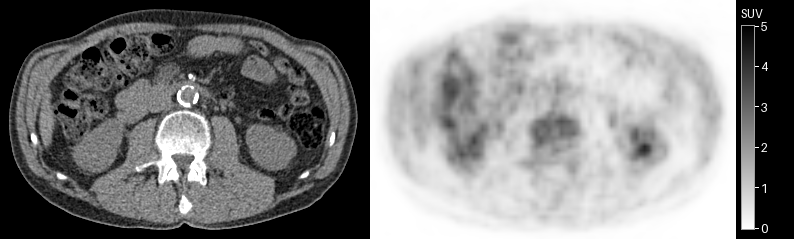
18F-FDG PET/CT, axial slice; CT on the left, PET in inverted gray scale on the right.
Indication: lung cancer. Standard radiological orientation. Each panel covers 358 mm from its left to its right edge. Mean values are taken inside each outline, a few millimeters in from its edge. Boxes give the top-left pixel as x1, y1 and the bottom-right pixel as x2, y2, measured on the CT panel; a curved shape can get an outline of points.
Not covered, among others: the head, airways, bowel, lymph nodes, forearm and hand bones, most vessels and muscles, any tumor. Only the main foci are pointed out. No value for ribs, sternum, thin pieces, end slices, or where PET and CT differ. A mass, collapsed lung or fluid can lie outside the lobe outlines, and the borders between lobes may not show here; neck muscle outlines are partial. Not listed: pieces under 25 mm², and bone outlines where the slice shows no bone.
Abdominal level.
Left kidney x1=246 y1=124 x2=296 y2=169: SUVmean 2.3. Right kidney, x1=74 y1=122 x2=122 y2=172, SUVmean 2.6. Liver x1=40 y1=90 x2=54 y2=146: SUVmean 1.6. The aorta is at x1=177 y1=85 x2=197 y2=104, SUVmean 1.8. Inferior vena cava at x1=149 y1=96 x2=171 y2=112. Left deep back muscles x1=194 y1=176 x2=267 y2=220: SUVmean 0.7. The right deep back muscles are at x1=100 y1=176 x2=176 y2=220, SUVmean 0.6. Left psoas, x1=212 y1=116 x2=237 y2=164, SUVmean 0.7. Right psoas x1=129 y1=121 x2=154 y2=161: SUVmean 1.1. The vertebrae (parts of two levels) are at x1=137 y1=112 x2=210 y2=184 and x1=167 y1=169 x2=177 y2=180 and x1=189 y1=170 x2=197 y2=180 and x1=178 y1=196 x2=190 y2=212, SUVmean 2.4. Right rib at x1=32 y1=133 x2=36 y2=141. The left ribs are at x1=331 y1=133 x2=334 y2=141 and x1=301 y1=172 x2=308 y2=177.